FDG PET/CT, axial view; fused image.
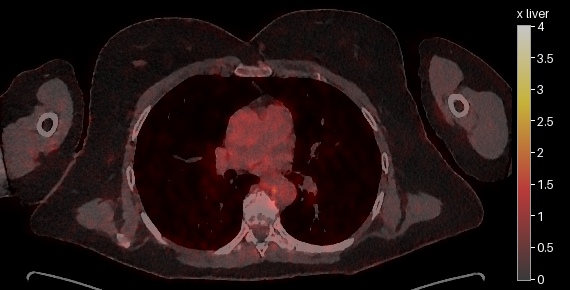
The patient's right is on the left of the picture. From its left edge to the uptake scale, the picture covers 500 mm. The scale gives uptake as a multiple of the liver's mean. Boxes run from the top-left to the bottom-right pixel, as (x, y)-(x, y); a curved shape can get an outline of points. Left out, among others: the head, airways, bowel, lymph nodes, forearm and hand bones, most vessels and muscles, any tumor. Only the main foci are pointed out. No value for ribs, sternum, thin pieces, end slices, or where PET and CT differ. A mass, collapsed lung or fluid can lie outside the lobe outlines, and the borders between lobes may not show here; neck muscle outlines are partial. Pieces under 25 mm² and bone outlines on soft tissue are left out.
Thoracic level.
[{"structure": "lower lobe of the left lung", "location": "(281, 178)-(378, 244)", "uptake": "about 0.2 x liver"}, {"structure": "lower lobe of the right lung", "location": "(144, 175)-(258, 249)", "uptake": "about 0.3 x liver"}, {"structure": "upper lobe of the left lung", "location": "(256, 76)-(381, 178)", "uptake": "about 0.2 x liver"}, {"structure": "upper lobe of the right lung", "location": "(133, 75)-(260, 206)", "uptake": "about 0.2 x liver"}, {"structure": "aorta", "location": "(229, 109)-(261, 141) and (272, 181)-(295, 206)", "uptake": "about 0.9 x liver"}, {"structure": "pulmonary artery", "location": "outline (271, 105) (290, 111) (293, 124) (288, 135) (250, 166) (220, 172) (215, 169) (218, 160) (242, 153) (263, 138) (264, 111) and (308, 182)-(314, 189)", "uptake": "about 0.8 x liver"}, {"structure": "left paraspinal muscles", "location": "(266, 245)-(300, 261)", "uptake": "about 0.3 x liver"}, {"structure": "right paraspinal muscles", "location": "(229, 247)-(257, 263)", "uptake": "about 0.5 x liver"}, {"structure": "left humerus", "location": "(450, 93)-(470, 117)", "uptake": "about 0.3 x liver"}, {"structure": "right humerus", "location": "(37, 112)-(57, 135)", "uptake": "about 0.2 x liver"}, {"structure": "right scapula", "location": "(118, 235)-(126, 244)"}, {"structure": "sternum", "location": "(234, 65)-(270, 76)"}, {"structure": "vertebrae (parts of two levels)", "location": "(247, 193)-(263, 204) and outline (255, 221) (271, 222) (275, 232) (294, 247) (288, 250) (272, 241) (265, 241) (269, 237) (270, 228) (266, 224) (258, 223) (252, 228) (252, 235) (257, 241) (250, 241) (241, 249) (233, 250) (245, 240) (250, 225) and (258, 247)-(266, 255)"}, {"structure": "right ribs", "location": "(132, 107)-(150, 139) and (127, 167)-(134, 189) and (141, 213)-(165, 243) and (213, 222)-(246, 253)"}, {"structure": "left ribs", "location": "(361, 108)-(376, 130) and (381, 153)-(387, 173) and (372, 193)-(382, 219) and outline (277, 218) (290, 236) (306, 244) (322, 247) (353, 239) (344, 249) (328, 252) (300, 250) (278, 233) (274, 226)"}]